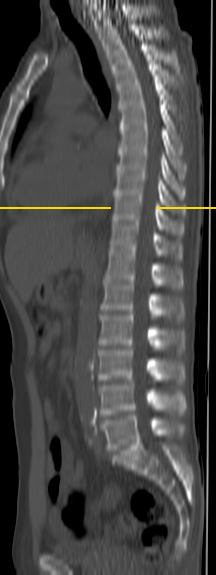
The yellow line on this side view shows where the following axial slice lies.
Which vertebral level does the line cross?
Level: T10.
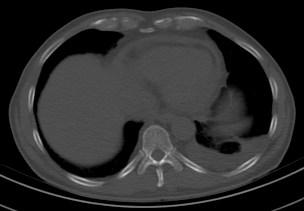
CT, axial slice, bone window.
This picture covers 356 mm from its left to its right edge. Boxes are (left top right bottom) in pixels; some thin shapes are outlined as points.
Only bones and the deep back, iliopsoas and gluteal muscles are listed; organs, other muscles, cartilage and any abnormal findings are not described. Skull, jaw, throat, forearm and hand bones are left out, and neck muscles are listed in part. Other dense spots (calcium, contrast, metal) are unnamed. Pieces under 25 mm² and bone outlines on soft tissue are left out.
Labeled structures:
- Part of T9: (156 169 162 185)
- T10 vertebra: (138 126 181 174)
- Left 6th rib: (238 42 261 60)
- Left 7th rib: (269 78 276 99)
- Left 8th rib: (269 116 276 136)
- Left 9th rib: (223 156 258 176)
- Left 10th rib: (172 149 203 172)
- Right 6th rib: (39 40 61 64)
- Right 7th rib: (29 87 34 111)
- Right 8th rib: (33 130 43 152)
- Right 9th rib: (68 174 103 186)
- Right 10th rib: (119 151 143 177)
- Left deep back muscles: (164 168 204 188)
- Right deep back muscles: (116 170 156 189)